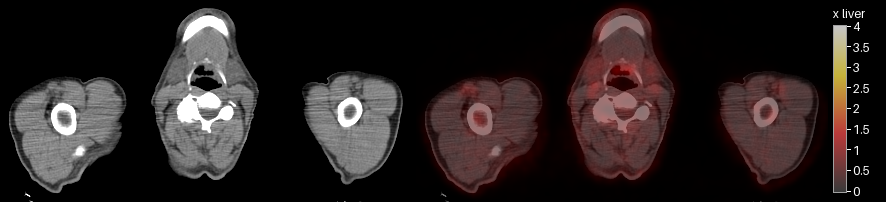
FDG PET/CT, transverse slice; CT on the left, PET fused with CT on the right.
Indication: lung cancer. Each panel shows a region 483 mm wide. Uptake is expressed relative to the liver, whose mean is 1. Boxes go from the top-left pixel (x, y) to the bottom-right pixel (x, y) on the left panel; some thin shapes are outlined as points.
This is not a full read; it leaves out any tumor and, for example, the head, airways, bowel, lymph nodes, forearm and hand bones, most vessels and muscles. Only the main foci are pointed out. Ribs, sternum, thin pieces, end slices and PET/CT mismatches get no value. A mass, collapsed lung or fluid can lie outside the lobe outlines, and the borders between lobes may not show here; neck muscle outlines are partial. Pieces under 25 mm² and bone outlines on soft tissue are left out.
Level of the middle cervical spine.
Anatomy and uptake:
- Left humerus: (338, 97) to (362, 126); about 0.4 x liver
- Right humerus: (51, 103) to (75, 134); about 0.6 x liver
- Right scapula: (76, 148) to (82, 154)
- Cervical vertebrae (parts of two levels): (181, 93) to (219, 107) and (229, 100) to (235, 105) and (183, 102) to (199, 118) and (216, 106) to (232, 118) and (193, 116) to (214, 131) and (221, 116) to (230, 118)